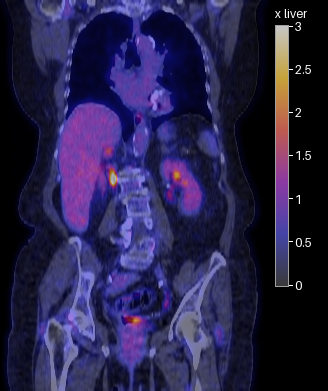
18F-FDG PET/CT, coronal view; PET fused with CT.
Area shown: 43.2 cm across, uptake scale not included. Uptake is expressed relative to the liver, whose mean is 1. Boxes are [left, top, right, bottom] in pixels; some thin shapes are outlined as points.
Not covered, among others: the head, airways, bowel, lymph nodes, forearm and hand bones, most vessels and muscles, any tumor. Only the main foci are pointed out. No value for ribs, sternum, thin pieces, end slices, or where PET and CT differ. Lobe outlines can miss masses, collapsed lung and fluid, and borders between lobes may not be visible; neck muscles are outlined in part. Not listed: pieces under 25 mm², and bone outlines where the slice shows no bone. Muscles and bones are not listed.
The plane lies in the middle of the trunk.
| Structure | Location | Uptake |
|---|---|---|
| right adrenal gland | [108, 144, 115, 149] | - |
| left kidney | [159, 160, 200, 215] | mean uptake 1.1 times the liver's |
| right kidney | [97, 169, 107, 190] | - |
| liver | [59, 103, 120, 230] | here 1.1 times the whole liver's mean |
| left lower lobe | [152, 81, 210, 127] | mean uptake 0.2 times the liver's |
| right lower lobe | outline 79,84 85,84 86,88 104,88 105,91 109,91 110,88 112,93 120,100 121,105 128,109 128,112 131,113 132,124 130,134 124,140 121,116 118,112 115,112 114,108 105,105 104,102 94,102 93,99 88,99 87,102 78,102 67,115 69,108 68,97 71,88 78,88 | mean uptake 0.3 times the liver's |
| right middle lobe | [69, 72, 112, 90] | mean uptake 0.3 times the liver's |
| left upper lobe | [141, 13, 205, 90] | mean uptake 0.3 times the liver's |
| right upper lobe | [71, 13, 131, 77] | mean uptake 0.3 times the liver's |
| spleen | [196, 131, 218, 155] and [161, 144, 169, 152] | mean uptake 0.5 times the liver's |
| stomach | [158, 125, 173, 140] | - |
| myocardium | [153, 94, 171, 115] | - |
| left atrium | [119, 78, 156, 108] | mean uptake 0.8 times the liver's |
| aorta | [132, 122, 148, 152] and [139, 38, 152, 49] | mean uptake 0.8 times the liver's |
| left iliac vein | [155, 269, 167, 287] | - |
| pulmonary artery | [143, 53, 159, 68] and [112, 66, 132, 77] | mean uptake 0.8 times the liver's |
Increased uptake in or close to the left kidney lies at [175, 172, 178, 177]; peak uptake 2.4 times the liver's mean. On PET there is increased uptake at [110, 169, 116, 184], in or next to the right kidney (peak above 3 times the liver's mean, the top of the scale).
There is also increased uptake at [132, 319, 137, 321] (peak uptake 2.3 times the liver's mean).